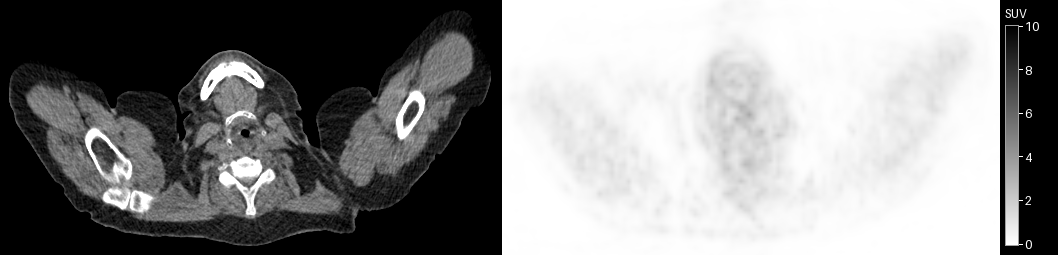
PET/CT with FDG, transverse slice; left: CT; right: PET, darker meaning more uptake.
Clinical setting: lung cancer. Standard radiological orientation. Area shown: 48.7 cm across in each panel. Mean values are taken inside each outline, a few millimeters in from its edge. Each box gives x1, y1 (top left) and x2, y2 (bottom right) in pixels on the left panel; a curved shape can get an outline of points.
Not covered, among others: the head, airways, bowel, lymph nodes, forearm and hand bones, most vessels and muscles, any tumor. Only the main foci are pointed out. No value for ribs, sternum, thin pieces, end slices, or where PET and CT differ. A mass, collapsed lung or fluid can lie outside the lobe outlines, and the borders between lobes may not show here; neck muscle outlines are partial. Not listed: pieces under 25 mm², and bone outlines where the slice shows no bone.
Level of the middle cervical spine.
Outlined structures:
Left deep back muscles (part): x1=258 y1=185 x2=281 y2=209; SUVmean 0.8
Right deep back muscles (part): x1=211 y1=187 x2=240 y2=210; SUVmean 0.9
Right clavicle: x1=129 y1=191 x2=156 y2=211; SUVmean 0.6
Left humerus: x1=396 y1=90 x2=424 y2=140; SUVmean 0.7
Right humerus: x1=85 y1=128 x2=132 y2=185; SUVmean 0.8
Right scapula: x1=103 y1=183 x2=131 y2=208; SUVmean 0.7
Cervical vertebrae (parts of two levels): x1=229 y1=158 x2=259 y2=174 and x1=219 y1=164 x2=227 y2=169 and x1=249 y1=166 x2=261 y2=175 and x1=232 y1=167 x2=247 y2=177 and outline 268,169 273,172 274,178 268,183 265,181 256,190 253,198 255,214 246,214 248,202 245,196 235,185 223,185 220,175 225,172 240,186 250,189; SUVmean 1.9